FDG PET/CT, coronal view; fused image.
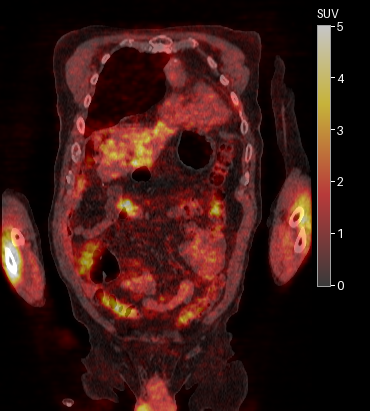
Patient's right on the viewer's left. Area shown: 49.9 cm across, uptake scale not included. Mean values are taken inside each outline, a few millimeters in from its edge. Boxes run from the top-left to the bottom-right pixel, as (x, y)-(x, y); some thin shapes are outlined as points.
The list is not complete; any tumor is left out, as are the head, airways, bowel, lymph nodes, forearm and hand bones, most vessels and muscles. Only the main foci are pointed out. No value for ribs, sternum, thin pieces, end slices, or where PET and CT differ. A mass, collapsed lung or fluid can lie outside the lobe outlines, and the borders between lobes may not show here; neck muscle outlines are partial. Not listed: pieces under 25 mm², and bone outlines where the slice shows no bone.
The plane lies in the front part of the trunk.
[{"structure": "liver", "location": "(96, 126)-(176, 181)", "uptake": "SUVmean 2.2"}, {"structure": "right middle lobe", "location": "(85, 90)-(156, 132)", "uptake": "SUVmean 0.5, well below the liver"}, {"structure": "right upper lobe", "location": "(96, 49)-(168, 98)", "uptake": "SUVmean 0.5, well below the liver"}, {"structure": "pancreas", "location": "(158, 175)-(163, 177)"}, {"structure": "stomach", "location": "(175, 129)-(215, 172)", "uptake": "SUVmean 0.2, well below the liver"}, {"structure": "right atrium", "location": "(161, 98)-(176, 115)", "uptake": "SUVmean 1.6, below the liver"}, {"structure": "right ventricle", "location": "(175, 83)-(228, 125)", "uptake": "SUVmean 1.4, below the liver"}, {"structure": "aorta", "location": "(165, 62)-(182, 83)", "uptake": "SUVmean 1.4, below the liver"}, {"structure": "sternum", "location": "(149, 36)-(172, 53)"}, {"structure": "right ribs", "location": "(120, 41)-(128, 44) and (102, 54)-(109, 63) and (91, 75)-(97, 83) and (84, 96)-(90, 106) and (77, 118)-(83, 134) and (71, 143)-(79, 160)"}, {"structure": "left ribs", "location": "(193, 41)-(196, 46) and (207, 58)-(215, 68) and (219, 75)-(227, 85) and (230, 92)-(237, 104) and (241, 120)-(246, 134) and (244, 145)-(250, 160) and (244, 173)-(248, 177)"}]
Increased uptake in or next to an elbow, forearm or hand covers (4, 240)-(19, 281) (peak above SUV 5, the top of the scale). Focal uptake in or next to an elbow, forearm or hand, at (300, 216)-(307, 222): peak SUV 4.7 in this picture.
There is also increased uptake at (120, 201)-(131, 211), (114, 304)-(120, 311), (213, 208)-(216, 213) and (83, 261)-(86, 264) (highest among them: peak above SUV 5, the top of the scale), outside the named organs.